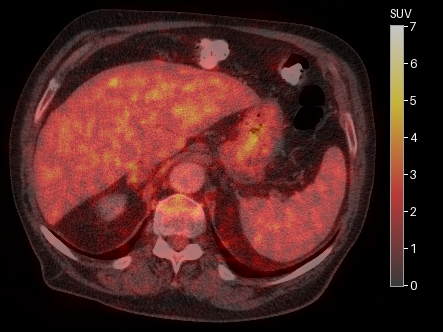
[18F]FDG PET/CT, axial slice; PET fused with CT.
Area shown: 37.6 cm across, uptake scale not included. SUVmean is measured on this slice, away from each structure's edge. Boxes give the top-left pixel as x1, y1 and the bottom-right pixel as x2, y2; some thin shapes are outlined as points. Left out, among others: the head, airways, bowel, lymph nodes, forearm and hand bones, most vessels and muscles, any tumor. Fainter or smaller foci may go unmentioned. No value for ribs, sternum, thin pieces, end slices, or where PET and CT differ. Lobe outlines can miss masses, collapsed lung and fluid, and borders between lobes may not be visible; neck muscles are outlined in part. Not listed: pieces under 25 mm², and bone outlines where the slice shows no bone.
Lower chest and upper abdomen.
Anatomy and uptake:
- Right adrenal: x1=126 y1=164 x2=150 y2=183
- Right kidney: x1=99 y1=195 x2=125 y2=220
- Liver: x1=34 y1=59 x2=259 y2=223; mean SUV 2.5
- Lower lobe of the left lung: outline 216,238 237,263 259,272 273,272 295,266 332,242 315,257 290,271 251,277 243,276 228,265
- Lower lobe of the right lung: x1=96 y1=235 x2=138 y2=259
- Spleen: x1=239 y1=147 x2=346 y2=260; mean SUV 2.0
- Stomach with its contents: x1=216 y1=100 x2=284 y2=183; mean SUV 2.5; within 1 cm of its outline or inside it: SUV up to 4.6 here
- Aorta: x1=170 y1=163 x2=204 y2=192; mean SUV 2.3
- IVC: x1=142 y1=144 x2=169 y2=166; mean SUV 2.4
- Left paraspinal muscles: x1=182 y1=261 x2=245 y2=305; mean SUV 0.8
- Right paraspinal muscles: x1=103 y1=255 x2=169 y2=292; mean SUV 0.9
- Vertebrae (parts of two levels): x1=154 y1=193 x2=202 y2=220 and x1=153 y1=240 x2=165 y2=251 and x1=188 y1=244 x2=201 y2=252 and x1=154 y1=249 x2=201 y2=271; mean SUV 2.6
- Right ribs: x1=34 y1=80 x2=58 y2=122 and x1=42 y1=226 x2=78 y2=260 and x1=112 y1=257 x2=130 y2=268
- Left ribs: x1=347 y1=118 x2=356 y2=154 and outline 328,249 330,249 326,256 312,268 292,279 266,285 287,277 300,267 315,260 and x1=218 y1=264 x2=234 y2=279